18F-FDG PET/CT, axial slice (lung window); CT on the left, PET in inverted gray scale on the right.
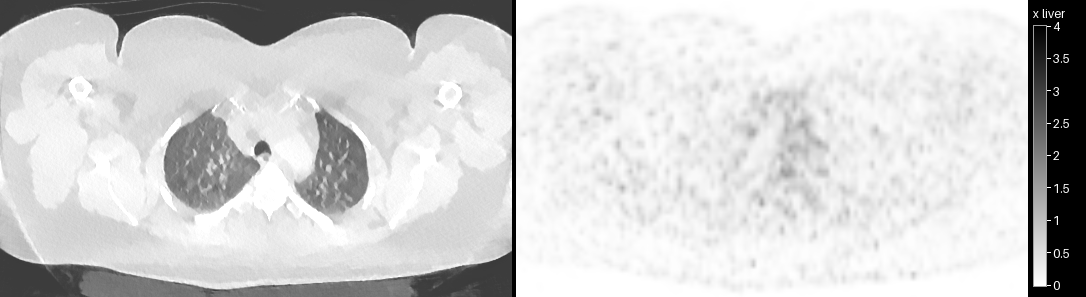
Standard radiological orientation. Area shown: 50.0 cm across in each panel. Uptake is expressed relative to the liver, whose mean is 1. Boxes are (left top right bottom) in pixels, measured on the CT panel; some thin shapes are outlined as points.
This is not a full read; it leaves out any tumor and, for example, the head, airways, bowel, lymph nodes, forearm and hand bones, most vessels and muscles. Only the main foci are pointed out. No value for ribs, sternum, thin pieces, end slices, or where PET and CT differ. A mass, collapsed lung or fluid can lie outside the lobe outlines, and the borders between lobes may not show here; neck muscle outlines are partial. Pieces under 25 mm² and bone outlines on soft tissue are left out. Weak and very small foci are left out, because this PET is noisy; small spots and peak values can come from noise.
Chest.
Upper lobe of the left lung (295 107 370 216): about 0.3 x liver. Upper lobe of the right lung, (163 105 258 213), about 0.3 x liver. Aorta, (262 117 312 172), about 0.8 x liver. Left paraspinal muscles (274 209 305 233): about 0.2 x liver. Right paraspinal muscles (231 209 265 234): about 0.3 x liver. The left humerus is at (441 80 461 106), about 0.5 x liver. Right humerus, (69 74 89 98), about 0.5 x liver. Left scapula at outline 422,150 432,151 435,164 428,167 424,173 423,185 417,199 397,225 391,227 391,222 407,207 418,190 421,181. The right scapula is at outline 103,157 108,160 109,185 112,193 123,210 134,217 135,224 132,224 121,212 110,196 106,179 95,170 96,163. The vertebrae (parts of two levels) are at (256 165 287 187) and (238 188 261 212) and (276 193 301 218) and (256 200 280 224). Right ribs at (161 118 180 145) and (161 186 176 210) and outline 247,187 252,189 251,193 214,224 201,224 195,219 197,215 210,214 222,208. Left ribs at (311 100 317 108) and (352 123 370 148) and (363 184 374 208) and outline 288,187 306,204 327,217 331,224 321,225 301,211 287,195.